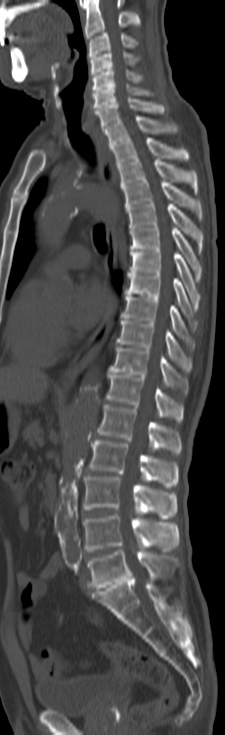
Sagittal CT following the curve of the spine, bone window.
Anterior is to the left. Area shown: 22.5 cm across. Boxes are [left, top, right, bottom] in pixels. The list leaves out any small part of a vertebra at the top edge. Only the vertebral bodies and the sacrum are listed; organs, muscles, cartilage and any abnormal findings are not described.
Vertebral bodies, top to bottom:
- C2: [84, 0, 105, 38] (only partly shown)
- C3: [89, 36, 109, 54]
- C4: [92, 54, 112, 71]
- C5: [93, 72, 113, 89]
- C6: [94, 89, 113, 106]
- C7: [98, 105, 117, 122]
- T1: [106, 123, 127, 142]
- T2: [113, 141, 134, 162]
- T3: [118, 162, 144, 182]
- T4: [125, 183, 150, 203]
- T5: [128, 204, 156, 227]
- T6: [132, 228, 158, 248]
- T7: [132, 252, 160, 272]
- T8: [131, 276, 159, 296]
- T9: [125, 297, 157, 320]
- T10: [120, 321, 153, 345]
- T11: [113, 348, 148, 374]
- T12: [109, 375, 142, 403]
- L1: [100, 406, 136, 437]
- L2: [92, 441, 127, 471]
- L3: [84, 477, 119, 508]
- L4: [84, 516, 121, 549]
- L5: [90, 552, 127, 587]
- Sacrum and coccyx: [92, 576, 201, 725]